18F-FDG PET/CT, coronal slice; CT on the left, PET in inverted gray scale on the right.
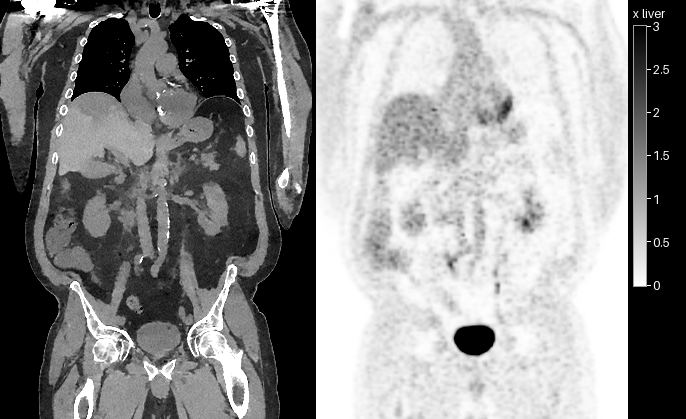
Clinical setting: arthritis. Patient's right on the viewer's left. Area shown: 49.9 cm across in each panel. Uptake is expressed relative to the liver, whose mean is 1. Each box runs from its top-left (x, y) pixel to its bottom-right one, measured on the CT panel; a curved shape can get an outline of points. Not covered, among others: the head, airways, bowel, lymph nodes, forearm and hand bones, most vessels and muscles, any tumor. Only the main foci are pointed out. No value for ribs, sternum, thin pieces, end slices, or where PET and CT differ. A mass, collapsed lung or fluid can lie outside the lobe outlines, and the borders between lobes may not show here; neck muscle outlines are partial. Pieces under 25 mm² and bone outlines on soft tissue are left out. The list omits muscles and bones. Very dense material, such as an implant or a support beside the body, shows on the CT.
The plane lies in the middle of the trunk.
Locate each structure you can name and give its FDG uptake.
[{"structure": "left adrenal gland", "location": "(173, 159) to (185, 180)", "uptake": "mean uptake 0.3 times the liver's"}, {"structure": "urinary bladder", "location": "(136, 321) to (179, 353)", "uptake": "peak over 3 x liver, where the scale ends"}, {"structure": "gallbladder", "location": "(81, 160) to (106, 177)", "uptake": "mean uptake 0.3 times the liver's"}, {"structure": "left kidney", "location": "(197, 183) to (228, 234)", "uptake": "mean uptake 1.1 times the liver's"}, {"structure": "right kidney", "location": "(82, 194) to (109, 235)", "uptake": "mean uptake 0.9 times the liver's"}, {"structure": "liver", "location": "(58, 91) to (153, 174)", "uptake": "mean uptake on this slice 1.0 times the whole liver's mean"}, {"structure": "left lower lobe", "location": "(207, 81) to (238, 102)"}, {"structure": "right middle lobe", "location": "(72, 70) to (128, 99)", "uptake": "mean uptake 0.1 times the liver's"}, {"structure": "left upper lobe", "location": "(169, 14) to (233, 94)", "uptake": "mean uptake 0.2 times the liver's"}, {"structure": "right upper lobe", "location": "(77, 18) to (132, 74)", "uptake": "mean uptake 0.2 times the liver's"}, {"structure": "pancreas", "location": "(200, 153) to (219, 169) and (130, 190) to (132, 195)", "uptake": "mean uptake 0.5 times the liver's"}, {"structure": "spleen", "location": "(236, 135) to (245, 155)"}, {"structure": "stomach", "location": "(163, 115) to (212, 148)", "uptake": "mean uptake 0.7 times the liver's"}, {"structure": "left thyroid lobe", "location": "(161, 6) to (164, 10)"}, {"structure": "right thyroid lobe", "location": "(144, 6) to (146, 13)"}, {"structure": "myocardium", "location": "outline (179, 88) (189, 89) (196, 95) (194, 112) (182, 124) (165, 124) (159, 118) (158, 109) (166, 118) (176, 120) (187, 114) (190, 108) (190, 99) (180, 90) (177, 90)", "uptake": "mean uptake 1.5 times the liver's"}, {"structure": "left atrium", "location": "(165, 91) to (170, 95)"}, {"structure": "right atrium", "location": "(121, 79) to (154, 122)", "uptake": "mean uptake 0.7 times the liver's"}, {"structure": "left ventricle", "location": "(158, 91) to (189, 119)", "uptake": "mean uptake 1.0 times the liver's"}, {"structure": "aorta", "location": "(136, 36) to (167, 90) and (154, 176) to (168, 245) and (155, 161) to (164, 170)", "uptake": "mean uptake 0.8 times the liver's"}, {"structure": "left iliac artery", "location": "(151, 248) to (166, 275)", "uptake": "mean uptake 0.7 times the liver's"}, {"structure": "left external iliac artery", "location": "(188, 313) to (191, 317)"}, {"structure": "right iliac artery", "location": "(134, 254) to (142, 264)"}, {"structure": "right external iliac artery", "location": "(116, 315) to (119, 319)"}, {"structure": "left external iliac vein", "location": "(185, 316) to (191, 324)"}, {"structure": "right external iliac vein", "location": "(117, 316) to (125, 325)"}, {"structure": "right common iliac vein", "location": "(143, 250) to (148, 254)"}, {"structure": "inferior vena cava", "location": "(135, 168) to (151, 249) and (135, 119) to (151, 134) and (135, 159) to (144, 164)", "uptake": "mean uptake 0.8 times the liver's"}, {"structure": "portal and splenic vein", "location": "outline (107, 145) (120, 151) (125, 156) (128, 162) (121, 162) (120, 159) (110, 152) (110, 150) (107, 148) and (190, 153) to (195, 159)"}, {"structure": "pulmonary artery", "location": "(155, 54) to (174, 74)", "uptake": "mean uptake 0.7 times the liver's"}]
Increased uptake in or close to the left kidney lies at (207, 220) to (212, 225); peak uptake 2.6 times the liver's mean.